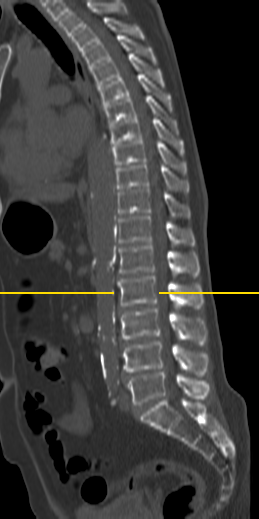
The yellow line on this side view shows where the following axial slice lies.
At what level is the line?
The slice is at L2.
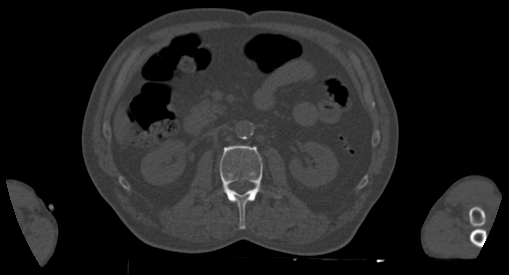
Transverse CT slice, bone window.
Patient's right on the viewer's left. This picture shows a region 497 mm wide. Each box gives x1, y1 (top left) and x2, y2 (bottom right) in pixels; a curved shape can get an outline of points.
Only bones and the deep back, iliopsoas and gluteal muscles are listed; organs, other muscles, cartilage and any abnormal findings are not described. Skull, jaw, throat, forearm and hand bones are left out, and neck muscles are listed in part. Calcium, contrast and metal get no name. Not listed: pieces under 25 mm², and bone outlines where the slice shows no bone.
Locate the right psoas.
At x1=194 y1=151 x2=211 y2=189.
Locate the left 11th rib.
At x1=357 y1=174 x2=367 y2=187.
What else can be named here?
Right deep back muscles: x1=164 y1=204 x2=236 y2=238
Right 10th rib: x1=103 y1=122 x2=110 y2=136
Left 10th rib: x1=372 y1=130 x2=379 y2=144
L2 vertebra: x1=220 y1=145 x2=262 y2=229
Left deep back muscles: x1=249 y1=199 x2=322 y2=240
Right 11th rib: x1=118 y1=176 x2=128 y2=189
Left psoas: x1=266 y1=150 x2=285 y2=184